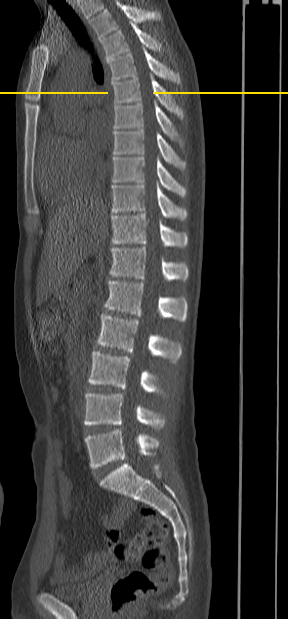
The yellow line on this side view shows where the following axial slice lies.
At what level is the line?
The line runs through the body of T6.
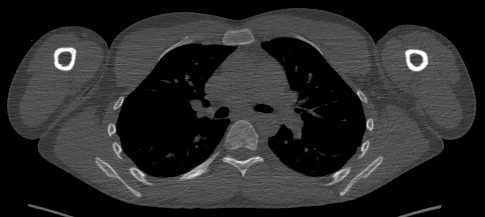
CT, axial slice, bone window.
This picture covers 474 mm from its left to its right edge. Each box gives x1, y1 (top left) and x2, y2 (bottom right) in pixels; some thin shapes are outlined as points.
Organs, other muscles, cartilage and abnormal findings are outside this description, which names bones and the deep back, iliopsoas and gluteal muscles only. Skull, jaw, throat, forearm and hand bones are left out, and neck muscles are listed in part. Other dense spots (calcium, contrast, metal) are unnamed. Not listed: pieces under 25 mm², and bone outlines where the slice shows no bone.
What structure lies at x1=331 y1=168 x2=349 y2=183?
Left 6th rib.
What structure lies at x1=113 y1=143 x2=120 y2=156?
Right 5th rib.
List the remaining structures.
Right 3rd rib: x1=114 y1=97 x2=122 y2=108
Left 3rd rib: x1=358 y1=89 x2=365 y2=101
Left humerus: x1=404 y1=48 x2=428 y2=71
Left deep back muscles: x1=248 y1=165 x2=283 y2=193
Right 2nd rib: x1=161 y1=43 x2=179 y2=58
Left 5th rib: x1=361 y1=141 x2=369 y2=155
Left 2nd rib: x1=298 y1=36 x2=323 y2=53
Sternum: x1=224 y1=29 x2=253 y2=44
Right 7th rib: x1=182 y1=154 x2=215 y2=181
Right deep back muscles: x1=201 y1=165 x2=238 y2=192
Right humerus: x1=53 y1=47 x2=76 y2=71
T6 vertebra: x1=225 y1=120 x2=257 y2=149 and x1=223 y1=157 x2=262 y2=174
Right scapula: outline 97,157 109,164 139,195 132,193 119,180 108,176 97,165 95,161
Left 4th rib: x1=367 y1=119 x2=372 y2=129
Right 4th rib: x1=108 y1=123 x2=114 y2=135
Left scapula: outline 379,156 382,157 382,160 375,169 366,177 356,181 344,194 340,194 352,178
Right 6th rib: x1=130 y1=168 x2=148 y2=183